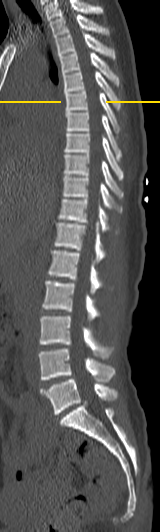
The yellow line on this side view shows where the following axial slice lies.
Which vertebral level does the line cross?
Level: T6.
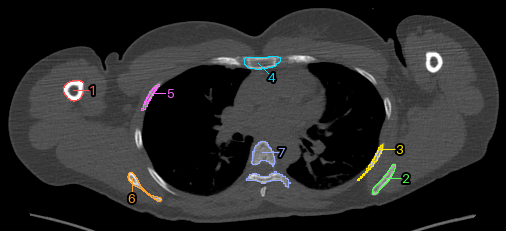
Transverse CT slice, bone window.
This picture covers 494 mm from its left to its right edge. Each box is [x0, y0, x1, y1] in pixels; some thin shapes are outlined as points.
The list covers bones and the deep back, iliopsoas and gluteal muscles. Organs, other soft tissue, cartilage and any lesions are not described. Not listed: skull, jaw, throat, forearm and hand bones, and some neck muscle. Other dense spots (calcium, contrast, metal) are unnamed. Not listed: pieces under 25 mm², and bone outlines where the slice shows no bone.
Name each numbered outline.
1: right humerus
2: left scapula
3: left rib 6
4: sternum
5: right rib 4
6: right scapula
7: T6
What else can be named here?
Part of T5: [261, 187, 265, 195]
Left rib 3: [307, 56, 316, 63]
Left rib 4: [355, 68, 376, 84]
Left rib 5: [385, 97, 390, 120]
Right rib 5: [135, 130, 142, 149]
Right rib 6: [149, 168, 177, 195]
Left humerus: [425, 51, 443, 72]
Left paraspinal muscles: [268, 182, 297, 201]
Right paraspinal muscles: [234, 182, 259, 203]